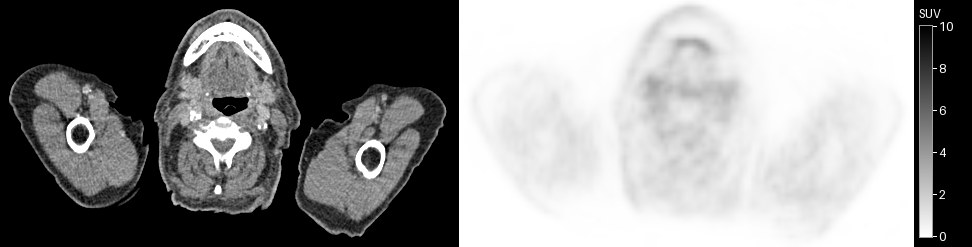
FDG PET/CT, axial slice; left: CT; right: PET, darker meaning more uptake.
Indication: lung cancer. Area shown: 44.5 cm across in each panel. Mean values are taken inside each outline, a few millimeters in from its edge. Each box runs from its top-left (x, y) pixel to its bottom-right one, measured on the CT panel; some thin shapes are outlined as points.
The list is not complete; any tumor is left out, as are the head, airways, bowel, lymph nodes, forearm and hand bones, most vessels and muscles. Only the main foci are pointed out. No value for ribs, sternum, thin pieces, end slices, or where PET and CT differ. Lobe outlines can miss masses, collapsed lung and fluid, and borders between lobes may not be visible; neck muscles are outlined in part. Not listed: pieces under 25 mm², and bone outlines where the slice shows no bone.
Level of the middle cervical spine.
Anatomy and uptake:
Left humerus: (356, 140) to (384, 179); mean SUV 0.6
Right humerus: (67, 117) to (93, 153); mean SUV 0.8
Cervical vertebrae (parts of two levels): (218, 118) to (230, 121) and (194, 122) to (250, 169); mean SUV 1.8
A focus of increased uptake lies at the level of the middle of the neck, over 4 cm in front of the spine, at (239, 42) to (245, 47); SUV up to 3.6 here. A focus of increased uptake lies at the level of the middle of the neck, right of the midline, in front of the spine, at (190, 82) to (198, 88); SUV up to 3.5 here.